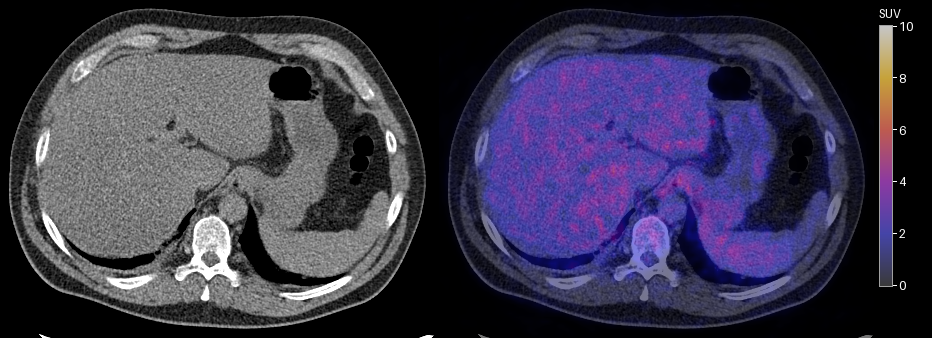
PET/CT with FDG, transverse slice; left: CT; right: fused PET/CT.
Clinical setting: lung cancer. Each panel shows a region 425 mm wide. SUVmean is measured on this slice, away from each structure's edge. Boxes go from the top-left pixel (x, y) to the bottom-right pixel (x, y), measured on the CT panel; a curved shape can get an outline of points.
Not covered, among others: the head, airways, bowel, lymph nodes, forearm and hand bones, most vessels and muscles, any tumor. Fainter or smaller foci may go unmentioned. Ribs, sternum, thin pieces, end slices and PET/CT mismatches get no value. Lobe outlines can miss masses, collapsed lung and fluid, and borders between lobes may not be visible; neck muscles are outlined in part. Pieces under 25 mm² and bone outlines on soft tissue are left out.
Lower chest and upper abdomen.
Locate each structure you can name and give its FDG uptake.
| Structure | Location | Uptake |
|---|---|---|
| liver | (44, 52) to (278, 257) | SUVmean about 2.6 |
| left lower lobe | outline (250, 209) (255, 236) (276, 266) (305, 278) (325, 278) (326, 281) (301, 285) (272, 281) (262, 276) (239, 240) | SUVmean about 1.0 |
| right lower lobe | (88, 255) to (152, 268) and (181, 214) to (191, 227) | - |
| spleen | (259, 191) to (388, 276) | SUVmean about 2.4 |
| stomach | (244, 63) to (337, 227) | SUVmean about 1.6; within 1 cm of its outline or inside it: peak SUV 4.7 in this picture |
| aorta | (218, 192) to (248, 222) | SUVmean about 2.2 |
| inferior vena cava | (190, 172) to (203, 187) | - |
| portal and splenic vein | (156, 111) to (184, 142) | - |
| left deep back muscles | (212, 278) to (272, 310) | SUVmean about 0.6 |
| right deep back muscles | (142, 275) to (201, 301) | SUVmean about 0.7 |
| vertebrae (parts of two levels) | (175, 217) to (237, 285) and (201, 288) to (208, 299) | SUVmean about 2.5 |
| right ribs | (36, 129) to (49, 162) and (42, 211) to (69, 254) and (107, 274) to (156, 288) | - |
| left ribs | (387, 129) to (395, 151) and (389, 194) to (401, 224) and outline (344, 277) (351, 277) (351, 279) (337, 288) (303, 299) (281, 294) (287, 292) (300, 294) (312, 291) | - |